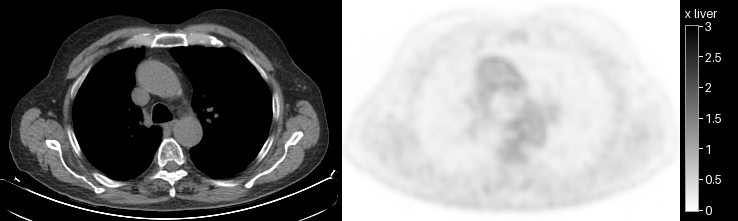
PET/CT with FDG, transverse slice; left: CT; right: PET, darker meaning more uptake.
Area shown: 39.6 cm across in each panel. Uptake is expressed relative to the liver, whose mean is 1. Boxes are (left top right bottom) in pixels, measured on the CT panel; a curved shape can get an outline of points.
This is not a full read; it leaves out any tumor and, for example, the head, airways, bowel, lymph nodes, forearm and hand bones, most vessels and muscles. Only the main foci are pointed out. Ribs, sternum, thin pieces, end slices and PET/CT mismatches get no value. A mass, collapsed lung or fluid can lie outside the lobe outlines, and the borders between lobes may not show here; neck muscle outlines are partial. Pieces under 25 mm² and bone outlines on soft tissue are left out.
Thoracic level.
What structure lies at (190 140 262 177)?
Lower lobe of the left lung, about 0.2 x liver.
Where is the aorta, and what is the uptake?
At (137 60 179 97) and (173 117 202 147); about 0.8 x liver.
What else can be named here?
Left ribs: (248 58 266 79) and (272 97 278 118) and (257 139 271 160) and (216 182 234 185)
Right paraspinal muscles: (141 180 168 195); about 0.5 x liver
Right ribs: (71 70 87 95) and (68 131 80 155) and (95 174 122 186)
Vertebrae (parts of two levels): (158 139 183 167) and (150 170 186 184) and (170 188 174 195); about 0.8 x liver
Upper lobe of the right lung: (73 49 160 168); about 0.2 x liver
Upper lobe of the left lung: (171 46 271 143); about 0.2 x liver
Sternum: (152 33 187 47)
Right scapula: outline 47,140 55,140 59,143 62,159 71,171 79,176 83,176 94,186 105,189 97,192 88,182 73,174 62,162 59,152 47,145
Lower lobe of the right lung: (101 132 160 179); about 0.3 x liver
Left paraspinal muscles: (177 178 204 194); about 0.5 x liver
Left scapula: outline 295,132 300,132 302,135 295,143 287,147 284,157 270,171 257,177 250,186 245,186 250,180 269,169 283,156 285,144